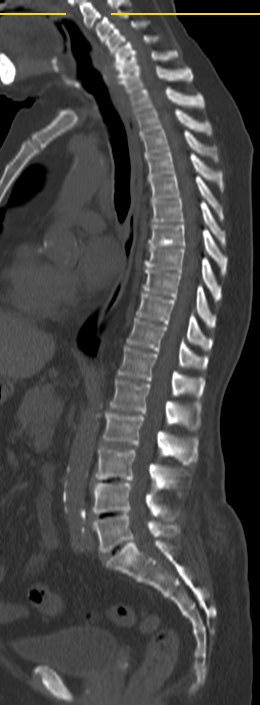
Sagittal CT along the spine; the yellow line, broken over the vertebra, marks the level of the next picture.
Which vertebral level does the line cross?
The line runs through the body of C2.
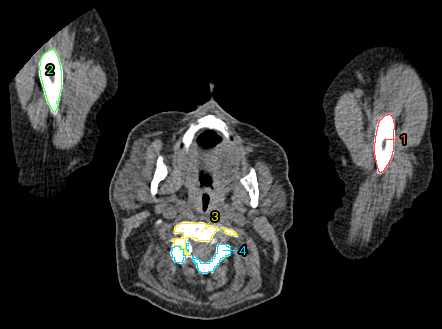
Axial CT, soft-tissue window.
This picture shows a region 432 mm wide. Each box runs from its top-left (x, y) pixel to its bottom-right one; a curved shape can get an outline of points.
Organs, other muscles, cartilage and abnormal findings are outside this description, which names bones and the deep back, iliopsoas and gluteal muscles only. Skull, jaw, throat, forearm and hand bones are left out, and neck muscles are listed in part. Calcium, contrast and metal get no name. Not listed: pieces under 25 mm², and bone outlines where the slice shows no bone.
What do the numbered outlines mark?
1: left humerus
2: right humerus
3: C2 vertebra
4: C3 vertebra